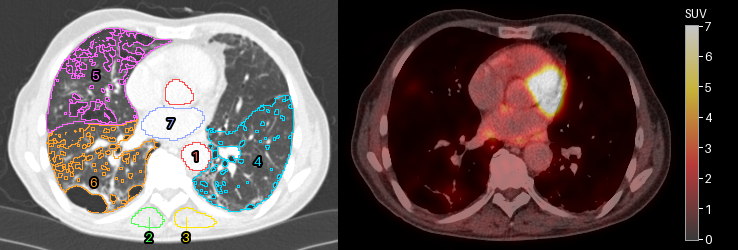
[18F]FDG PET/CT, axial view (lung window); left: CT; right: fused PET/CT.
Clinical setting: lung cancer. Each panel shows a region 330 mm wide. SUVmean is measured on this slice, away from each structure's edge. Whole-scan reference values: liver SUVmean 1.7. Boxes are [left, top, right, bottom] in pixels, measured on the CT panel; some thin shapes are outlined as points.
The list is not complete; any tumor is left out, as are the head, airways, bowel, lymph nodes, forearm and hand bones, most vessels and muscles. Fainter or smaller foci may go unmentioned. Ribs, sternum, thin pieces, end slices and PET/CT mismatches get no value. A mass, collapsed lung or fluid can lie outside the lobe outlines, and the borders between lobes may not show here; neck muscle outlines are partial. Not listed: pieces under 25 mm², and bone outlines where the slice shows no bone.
Chest.
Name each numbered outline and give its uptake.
1: aorta, SUVmean 1.7, similar to the liver
2: right deep back muscles, SUVmean 0.9
3: left deep back muscles, SUVmean 0.7
4: left lower lobe, SUVmean 0.5, well below the liver
5: right middle lobe, SUVmean 0.6, well below the liver
6: right lower lobe, SUVmean 0.9, below the liver
7: left atrium, SUVmean 1.8, similar to the liver
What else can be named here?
Left upper lobe: [208, 33, 288, 132]; SUVmean 0.8, below the liver
Right atrium: [125, 61, 164, 109]; SUVmean 1.4, below the liver
Right ventricle: [155, 45, 216, 87]; SUVmean 3.4, well above the liver
Left scapula: [288, 169, 309, 190]
Right scapula: [25, 153, 39, 170]
Sternum: [157, 27, 190, 38]
Vertebrae (parts of two levels): [149, 154, 187, 189] and [175, 193, 187, 198] and [151, 198, 187, 215]
Right ribs: [51, 48, 68, 78] and [38, 116, 45, 135] and [41, 148, 48, 169] and [51, 182, 68, 211] and outline 147,183 151,186 151,193 141,205 123,217 100,221 116,215 133,204 144,193
Left ribs: [288, 79, 296, 106] and [294, 130, 301, 147] and [285, 159, 293, 180] and [184, 180, 222, 214] and [254, 193, 277, 217]